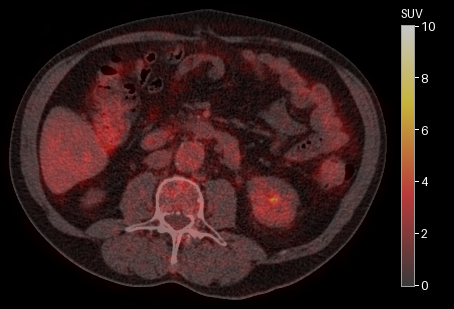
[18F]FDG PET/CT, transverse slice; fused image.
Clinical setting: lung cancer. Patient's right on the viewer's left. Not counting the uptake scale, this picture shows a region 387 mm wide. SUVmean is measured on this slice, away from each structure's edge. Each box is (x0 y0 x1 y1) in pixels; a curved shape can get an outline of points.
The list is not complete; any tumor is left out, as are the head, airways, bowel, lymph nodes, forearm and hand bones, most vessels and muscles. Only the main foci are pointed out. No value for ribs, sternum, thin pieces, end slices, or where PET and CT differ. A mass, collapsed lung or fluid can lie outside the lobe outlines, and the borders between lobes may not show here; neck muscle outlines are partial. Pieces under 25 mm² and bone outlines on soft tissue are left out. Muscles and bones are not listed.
Abdominal level.
Left kidney (247 176 298 226): SUVmean 2.2. The right kidney is at (82 190 103 205). The liver is at (39 107 107 192), SUVmean 2.0. The aorta is at (174 141 204 171), SUVmean 2.2. Inferior vena cava, (147 150 170 168), SUVmean 1.4.
Increased uptake in or close to the left kidney lies at (269 196 277 203); peak SUV 5.3 in this picture.